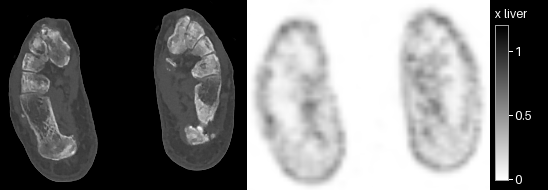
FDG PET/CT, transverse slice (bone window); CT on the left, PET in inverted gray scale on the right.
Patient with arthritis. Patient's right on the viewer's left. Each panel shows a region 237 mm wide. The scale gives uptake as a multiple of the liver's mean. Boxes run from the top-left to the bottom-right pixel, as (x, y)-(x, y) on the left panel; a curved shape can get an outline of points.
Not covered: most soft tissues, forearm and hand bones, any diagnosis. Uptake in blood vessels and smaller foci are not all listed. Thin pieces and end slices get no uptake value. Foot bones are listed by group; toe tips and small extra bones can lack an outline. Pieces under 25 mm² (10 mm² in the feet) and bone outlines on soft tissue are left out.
Ankle or foot level.
Left tarsal bones, (165, 14)-(221, 144), about 0.1 x liver. Right tarsal bones (20, 25)-(76, 161): about 0.1 x liver.